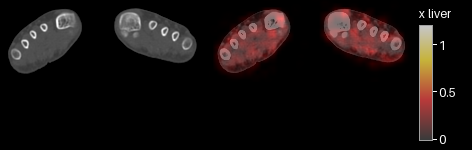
18F-FDG PET/CT, axial slice (bone window); left: CT; right: fused PET/CT.
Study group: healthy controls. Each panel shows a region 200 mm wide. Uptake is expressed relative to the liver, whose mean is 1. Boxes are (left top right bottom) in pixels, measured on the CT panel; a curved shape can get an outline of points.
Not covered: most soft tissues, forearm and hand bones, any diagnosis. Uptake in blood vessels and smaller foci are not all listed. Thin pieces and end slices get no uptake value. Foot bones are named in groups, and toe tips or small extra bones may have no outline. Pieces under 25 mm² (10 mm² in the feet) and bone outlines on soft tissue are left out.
The slice passes through the ankles or feet.
On this slice:
Left metatarsal bones: (119 12 141 37) and (160 27 178 41) and (181 37 191 49) and (148 20 157 29); mean uptake 0.1 times the liver's
Right metatarsal bones: (55 12 75 32) and (11 48 21 59) and (21 39 29 48) and (40 23 48 31) and (30 30 36 38); mean uptake 0.1 times the liver's